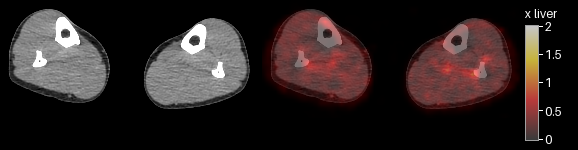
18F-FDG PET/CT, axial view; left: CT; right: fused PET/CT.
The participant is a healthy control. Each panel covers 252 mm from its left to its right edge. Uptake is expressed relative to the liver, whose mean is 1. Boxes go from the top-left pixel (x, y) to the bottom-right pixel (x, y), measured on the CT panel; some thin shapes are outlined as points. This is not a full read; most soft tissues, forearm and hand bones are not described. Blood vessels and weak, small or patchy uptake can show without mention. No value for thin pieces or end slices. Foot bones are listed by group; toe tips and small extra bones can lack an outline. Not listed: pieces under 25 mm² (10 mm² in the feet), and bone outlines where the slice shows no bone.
Lower legs.
Outlined structures:
Left fibula: (212, 62) to (224, 77)
Right fibula: (33, 51) to (46, 67)
Left tibia: (181, 24) to (206, 54); mean uptake 0.2 times the liver's
Right tibia: (55, 17) to (79, 47); mean uptake 0.2 times the liver's